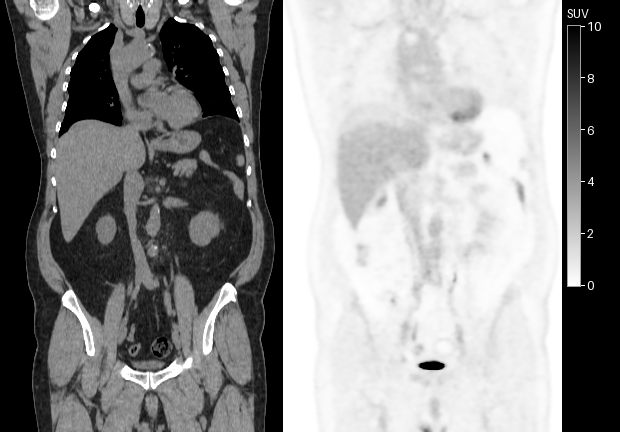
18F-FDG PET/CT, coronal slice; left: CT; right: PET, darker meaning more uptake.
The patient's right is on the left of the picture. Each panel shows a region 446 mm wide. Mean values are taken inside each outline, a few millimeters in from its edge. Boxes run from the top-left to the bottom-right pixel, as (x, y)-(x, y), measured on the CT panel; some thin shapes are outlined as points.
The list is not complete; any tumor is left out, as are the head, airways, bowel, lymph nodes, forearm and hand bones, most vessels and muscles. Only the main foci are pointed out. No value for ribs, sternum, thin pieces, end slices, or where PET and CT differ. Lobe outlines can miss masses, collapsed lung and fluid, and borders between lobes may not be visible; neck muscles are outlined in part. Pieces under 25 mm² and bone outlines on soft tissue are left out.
The plane lies in the middle of the trunk.
The bladder is at (132, 360)-(163, 370), peak above the display maximum of SUV 10. Left kidney: (189, 212)-(219, 246). Right kidney at (96, 217)-(115, 244). The liver is at (56, 119)-(145, 242), mean SUV 2.3. The lower lobe of the left lung is at (228, 115)-(238, 121). The lower lobe of the right lung is at outline (98, 114) (120, 117) (120, 123) (116, 125) (100, 118) (79, 118) (73, 121) (59, 135) (59, 129) (63, 121) (74, 117) (82, 117) (83, 115). The middle lobe of the right lung is at (64, 87)-(120, 120), mean SUV 0.9, well below the liver. The upper lobe of the left lung is at (160, 19)-(236, 116), mean SUV 0.6, well below the liver. The upper lobe of the right lung is at (68, 24)-(116, 93), mean SUV 0.5, well below the liver. Pancreas, (172, 159)-(196, 176), mean SUV 1.3, below the liver. The spleen is at (237, 156)-(243, 165). The stomach with its contents is at (156, 131)-(200, 153), mean SUV 1.7, below the liver. Left lobe of the thyroid (145, 0)-(157, 29): mean SUV 1.5, below the liver. Right lobe of the thyroid (120, 0)-(133, 25): mean SUV 1.2, below the liver. Heart muscle outline (174, 86) (183, 87) (189, 91) (197, 101) (199, 108) (196, 118) (185, 127) (172, 128) (165, 125) (165, 121) (173, 124) (184, 121) (190, 114) (189, 103) (180, 95) (171, 95) (169, 92) (170, 87): mean SUV 2.3, similar to the liver. Left atrium, (138, 87)-(170, 118), mean SUV 1.8, below the liver. The right atrium is at (123, 103)-(150, 125), mean SUV 1.5, below the liver. Left ventricle, (165, 96)-(189, 123), mean SUV 3.1, above the liver. Aorta, (120, 42)-(152, 71) and (146, 203)-(160, 237) and (148, 245)-(157, 256), mean SUV 2.0, similar to the liver. The left iliac artery is at (164, 292)-(171, 314) and (153, 276)-(158, 286). The left external iliac artery is at (172, 324)-(177, 331). Right iliac artery: (131, 283)-(139, 298) and (121, 315)-(126, 326). Left common iliac vein, (142, 271)-(153, 289), mean SUV 1.7, below the liver. Left external iliac vein (172, 331)-(180, 349): mean SUV 2.2, similar to the liver. The right external iliac vein is at (117, 325)-(125, 344). Right common iliac vein: (134, 271)-(143, 284). IVC, (123, 168)-(147, 270) and (125, 124)-(145, 139), mean SUV 1.5, below the liver. The portal or splenic vein is at (173, 170)-(178, 176). Pulmonary artery, (131, 59)-(158, 86), mean SUV 1.9, below the liver. Left gluteus medius, (225, 303)-(247, 363), mean SUV 0.6. Right gluteus medius, (48, 315)-(68, 373), mean SUV 0.7. Left gluteus minimus, (214, 311)-(230, 366), mean SUV 0.6. Right gluteus minimus (67, 311)-(81, 354): mean SUV 0.7. Left iliopsoas muscle, outline (177, 278) (183, 278) (188, 283) (196, 313) (200, 313) (206, 307) (217, 290) (219, 292) (215, 307) (202, 329) (199, 346) (202, 368) (205, 371) (218, 371) (220, 374) (220, 384) (213, 396) (206, 391) (200, 369) (195, 363) (194, 355) (184, 351) (181, 345) (175, 302) (175, 283), mean SUV 0.6. Right iliopsoas muscle (81, 289)-(122, 365) and (81, 373)-(98, 396): mean SUV 0.6. Left iliac bone outline (225, 283) (230, 283) (235, 290) (234, 300) (225, 303) (217, 311) (213, 320) (211, 349) (208, 352) (203, 352) (205, 325) (216, 307) (221, 289): mean SUV 1.2. Left pubis outline (188, 359) (190, 360) (189, 368) (183, 368) (176, 375) (162, 380) (152, 389) (150, 386) (150, 373) (163, 371) (172, 362) (175, 362) (177, 366) (182, 366): mean SUV 1.2. Right iliac bone, outline (68, 290) (71, 290) (75, 297) (77, 305) (89, 327) (93, 348) (91, 356) (87, 354) (85, 349) (82, 325) (79, 318) (72, 310) (63, 305) (62, 297), mean SUV 1.2. Right pubis (121, 366)-(148, 389): mean SUV 1.4. Left clavicle at (179, 0)-(187, 4). Right clavicle at (89, 3)-(98, 11). Left humerus: (223, 0)-(243, 6). Right humerus (30, 0)-(58, 20): mean SUV 0.9. The right ribs are at (98, 24)-(108, 30) and (83, 37)-(89, 43) and (71, 52)-(76, 58) and (65, 66)-(70, 74) and (63, 82)-(67, 90) and (62, 101)-(65, 111) and (56, 122)-(59, 132) and (51, 149)-(55, 158) and (52, 178)-(55, 184) and (53, 206)-(55, 211). Left ribs: (174, 17)-(185, 22) and (195, 24)-(202, 29) and (209, 35)-(215, 41) and (217, 49)-(222, 57) and (223, 66)-(227, 74) and (229, 86)-(233, 95) and (236, 108)-(241, 116) and (244, 136)-(247, 146) and (247, 166)-(250, 174) and (248, 201)-(250, 205).
Focal uptake in the region below the hip bones, near the midline, at (140, 429)-(146, 431): SUV up to 5.9 here.